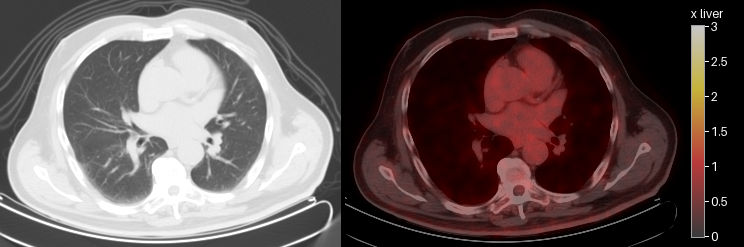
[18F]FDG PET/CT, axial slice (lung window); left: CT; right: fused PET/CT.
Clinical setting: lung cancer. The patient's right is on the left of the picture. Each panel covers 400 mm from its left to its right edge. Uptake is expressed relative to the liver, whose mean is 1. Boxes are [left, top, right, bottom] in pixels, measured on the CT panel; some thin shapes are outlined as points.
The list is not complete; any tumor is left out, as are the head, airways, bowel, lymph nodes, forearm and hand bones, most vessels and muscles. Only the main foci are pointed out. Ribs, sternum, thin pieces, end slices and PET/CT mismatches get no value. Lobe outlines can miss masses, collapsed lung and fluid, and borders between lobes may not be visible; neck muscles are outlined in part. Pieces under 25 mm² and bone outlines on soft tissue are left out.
Chest.
Structures:
Left lower lobe: [190, 136, 261, 191]; mean uptake 0.3 times the liver's
Right lower lobe: [72, 136, 167, 204]; mean uptake 0.3 times the liver's
Right middle lobe: [63, 69, 138, 145]; mean uptake 0.3 times the liver's
Left upper lobe: [188, 39, 266, 143]; mean uptake 0.3 times the liver's
Right upper lobe: [75, 39, 169, 76]; mean uptake 0.2 times the liver's
Left atrium: [155, 107, 192, 135]; mean uptake 0.7 times the liver's
Right atrium: [139, 66, 153, 97]
Aorta: [150, 68, 183, 99] and [177, 140, 203, 164]; mean uptake 0.7 times the liver's
Junction of the right ventricular outflow tract and the main pulmonary artery: [174, 50, 207, 89]; mean uptake 0.7 times the liver's
Left deep back muscles: [180, 203, 206, 215]
Right deep back muscles: [144, 205, 172, 221]; mean uptake 0.3 times the liver's
Left scapula: outline 297,143 302,144 304,149 294,154 285,168 267,185 260,188 263,183 268,181 287,163
Right scapula: outline 36,166 43,168 46,171 51,183 58,190 65,194 72,195 79,200 72,199 57,191 47,180 41,178 36,173 34,170
Sternum: [144, 27, 172, 39]
Vertebrae (parts of two levels): [146, 161, 203, 213] and [173, 203, 178, 217]
Right ribs: [76, 47, 94, 65] and [57, 86, 64, 112] and [58, 129, 68, 149] and [69, 159, 83, 184] and [148, 185, 159, 199] and [100, 202, 135, 213]
Left ribs: [225, 43, 242, 55] and [255, 67, 267, 91] and [265, 119, 272, 141] and [246, 161, 262, 186] and outline 188,181 194,188 207,194 234,194 234,196 222,201 210,201 198,191 191,191 187,186